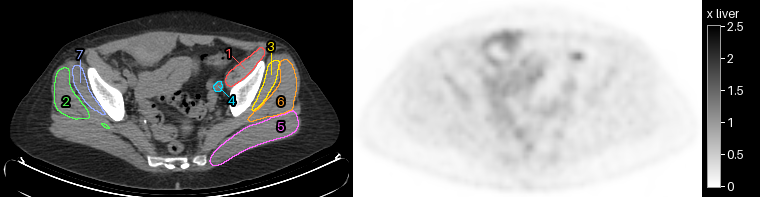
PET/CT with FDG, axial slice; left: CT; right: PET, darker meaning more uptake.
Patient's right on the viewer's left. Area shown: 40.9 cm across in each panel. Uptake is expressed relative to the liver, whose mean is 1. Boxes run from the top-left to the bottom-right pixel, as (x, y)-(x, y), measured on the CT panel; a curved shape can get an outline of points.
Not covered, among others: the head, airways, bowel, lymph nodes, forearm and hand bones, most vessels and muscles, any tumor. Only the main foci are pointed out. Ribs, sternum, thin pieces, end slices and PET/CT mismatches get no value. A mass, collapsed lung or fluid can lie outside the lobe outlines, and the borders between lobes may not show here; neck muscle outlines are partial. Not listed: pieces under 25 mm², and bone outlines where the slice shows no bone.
Pelvic level.
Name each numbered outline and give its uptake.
1: left iliopsoas, mean uptake 0.2 times the liver's
2: right gluteus medius, mean uptake 0.3 times the liver's
3: left gluteus minimus, mean uptake 0.2 times the liver's
4: left external iliac vein
5: left gluteus maximus, mean uptake 0.2 times the liver's
6: left gluteus medius, mean uptake 0.2 times the liver's
7: right gluteus minimus, mean uptake 0.3 times the liver's
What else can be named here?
Left external iliac artery: (208, 78)-(215, 86)
Right external iliac artery: (123, 69)-(129, 76)
Right external iliac vein: (127, 74)-(136, 87)
Right gluteus maximus: outline (55, 113) (121, 139) (145, 159) (146, 167) (140, 168) (120, 156) (58, 135) (52, 128) (52, 116); mean uptake 0.3 times the liver's
Right iliopsoas: (87, 53)-(125, 91); mean uptake 0.3 times the liver's
Left ilium: (230, 61)-(264, 115); mean uptake 0.4 times the liver's
Right ilium: (88, 68)-(123, 120); mean uptake 0.5 times the liver's
Sacrum: (148, 156)-(188, 168) and (193, 156)-(205, 164)